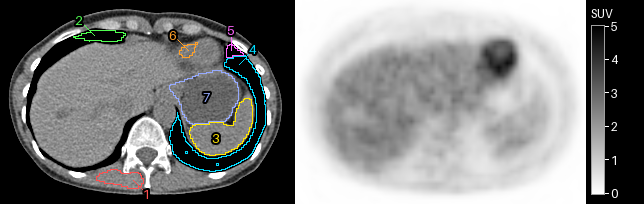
PET/CT with FDG, axial view; CT on the left, PET in inverted gray scale on the right.
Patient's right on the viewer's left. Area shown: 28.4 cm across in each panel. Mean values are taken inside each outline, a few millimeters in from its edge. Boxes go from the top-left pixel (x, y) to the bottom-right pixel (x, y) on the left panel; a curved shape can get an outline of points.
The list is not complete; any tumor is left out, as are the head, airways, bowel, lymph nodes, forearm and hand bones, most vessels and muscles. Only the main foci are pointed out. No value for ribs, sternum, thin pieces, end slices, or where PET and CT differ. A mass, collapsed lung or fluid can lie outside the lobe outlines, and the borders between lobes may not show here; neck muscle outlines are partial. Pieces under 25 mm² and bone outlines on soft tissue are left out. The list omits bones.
Level of the lung bases and upper abdomen.
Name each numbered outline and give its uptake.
1: right paraspinal muscles, mean SUV 0.8
2: middle lobe of the right lung
3: spleen, mean SUV 1.7, below the liver
4: lower lobe of the left lung, mean SUV 0.6, well below the liver
5: upper lobe of the left lung
6: right ventricle
7: stomach with its contents, mean SUV 1.3; within 1 cm of its outline or inside it: SUV up to 4.7 here
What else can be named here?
Liver: (30, 41) to (185, 166); mean SUV 2.2
Lower lobe of the right lung: outline (69, 38) (88, 41) (64, 52) (44, 68) (35, 81) (29, 103) (27, 95) (39, 62) (55, 45) and (95, 118) to (135, 166)
Heart muscle: (193, 39) to (220, 67); SUV up to 4.7 here
Left ventricle: (199, 44) to (215, 60)
Aorta: (153, 101) to (175, 123); mean SUV 1.9, similar to the liver
Left paraspinal muscles: (153, 169) to (203, 189); mean SUV 0.8